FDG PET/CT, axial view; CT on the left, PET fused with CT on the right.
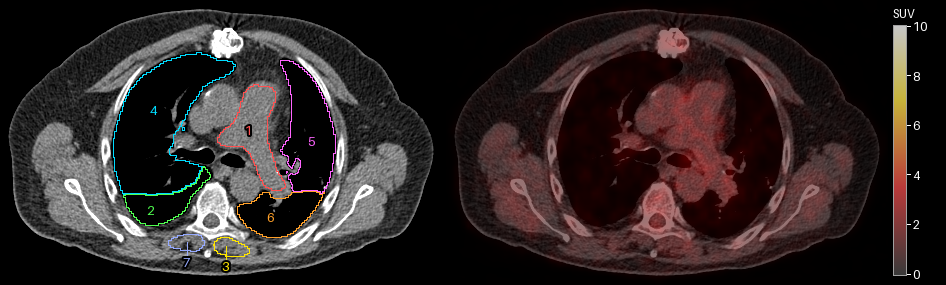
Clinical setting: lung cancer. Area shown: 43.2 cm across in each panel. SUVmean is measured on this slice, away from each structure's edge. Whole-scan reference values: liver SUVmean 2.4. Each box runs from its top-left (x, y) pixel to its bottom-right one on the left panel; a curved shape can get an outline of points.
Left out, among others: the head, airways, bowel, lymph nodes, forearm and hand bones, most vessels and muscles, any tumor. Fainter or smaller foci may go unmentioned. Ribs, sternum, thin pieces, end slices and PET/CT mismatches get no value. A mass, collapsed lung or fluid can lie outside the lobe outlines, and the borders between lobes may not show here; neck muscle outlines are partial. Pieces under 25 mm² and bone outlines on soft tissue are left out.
Thoracic level.
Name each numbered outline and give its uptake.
1: pulmonary artery, mean SUV 1.8, below the liver
2: lower lobe of the right lung, mean SUV 0.6, well below the liver
3: left paraspinal muscles, mean SUV 1.3
4: upper lobe of the right lung, mean SUV 0.6, well below the liver
5: upper lobe of the left lung, mean SUV 0.6, well below the liver
6: lower lobe of the left lung, mean SUV 0.8, well below the liver
7: right paraspinal muscles, mean SUV 0.9
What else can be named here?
Aorta: (203, 86) to (236, 125) and (230, 169) to (259, 202); mean SUV 1.6, below the liver
Left scapula: outline (363, 185) (370, 186) (371, 192) (356, 201) (352, 211) (339, 225) (314, 239) (319, 232) (332, 228) (341, 220) (350, 210) (358, 190)
Right scapula: outline (67, 179) (75, 179) (78, 182) (90, 211) (108, 229) (120, 234) (122, 240) (119, 240) (90, 215) (81, 198) (65, 187) (64, 183)
Sternum: (211, 29) to (242, 55)
Vertebrae (parts of two levels): outline (214, 183) (224, 189) (229, 204) (225, 220) (238, 229) (244, 239) (229, 234) (208, 237) (198, 231) (179, 230) (197, 219) (197, 198) (206, 184) and (205, 249) to (210, 256); mean SUV 1.9
Right ribs: (114, 69) to (139, 113) and (102, 140) to (108, 163) and (105, 175) to (116, 202) and (119, 215) to (144, 236)
Left ribs: (299, 58) to (330, 106) and (336, 138) to (342, 173) and (323, 186) to (338, 213) and (229, 209) to (238, 224) and outline (313, 224) (315, 224) (315, 228) (310, 232) (309, 236) (297, 243) (295, 247) (277, 247) (280, 244) (285, 244) (291, 237)